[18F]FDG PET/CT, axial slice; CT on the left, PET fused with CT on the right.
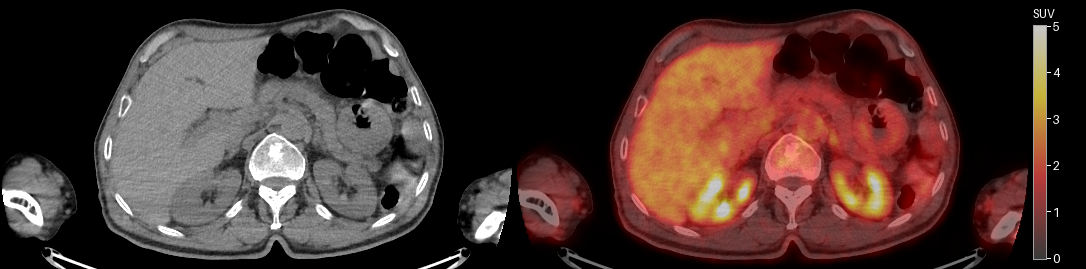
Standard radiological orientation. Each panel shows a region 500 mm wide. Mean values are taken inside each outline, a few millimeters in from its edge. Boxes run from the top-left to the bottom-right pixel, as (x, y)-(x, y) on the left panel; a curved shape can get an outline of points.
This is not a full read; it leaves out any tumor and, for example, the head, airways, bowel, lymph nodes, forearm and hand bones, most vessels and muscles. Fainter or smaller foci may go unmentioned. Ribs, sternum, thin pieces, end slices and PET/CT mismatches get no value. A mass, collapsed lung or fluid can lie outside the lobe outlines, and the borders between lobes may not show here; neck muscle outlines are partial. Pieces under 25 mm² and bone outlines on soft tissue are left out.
Abdomen.
[{"structure": "left adrenal gland", "location": "(314, 135)-(325, 150)"}, {"structure": "right adrenal gland", "location": "(226, 147)-(239, 159)"}, {"structure": "left kidney", "location": "(314, 160)-(376, 216)", "uptake": "SUVmean 3.3"}, {"structure": "right kidney", "location": "(172, 171)-(240, 223)", "uptake": "SUVmean 3.9"}, {"structure": "liver", "location": "(112, 38)-(267, 223)", "uptake": "SUVmean 2.5"}, {"structure": "pancreas", "location": "outline (272, 80) (303, 84) (328, 101) (333, 106) (336, 140) (353, 159) (343, 159) (329, 150) (320, 120) (307, 103) (291, 96) (261, 100) (261, 87)", "uptake": "SUVmean 1.5"}, {"structure": "spleen", "location": "(391, 166)-(404, 182) and (405, 123)-(416, 140) and (401, 181)-(411, 191)"}, {"structure": "stomach", "location": "(335, 103)-(391, 153)", "uptake": "SUVmean 1.6"}, {"structure": "aorta", "location": "(280, 112)-(310, 139)", "uptake": "SUVmean 2.0"}, {"structure": "inferior vena cava", "location": "(224, 127)-(248, 151)", "uptake": "SUVmean 1.9"}, {"structure": "portal and splenic vein", "location": "(198, 115)-(223, 130)"}, {"structure": "left deep back muscles", "location": "(284, 201)-(356, 244)", "uptake": "SUVmean 0.8"}, {"structure": "right deep back muscles", "location": "(199, 203)-(267, 245)", "uptake": "SUVmean 0.7"}, {"structure": "left humerus", "location": "(476, 211)-(504, 238)", "uptake": "SUVmean 0.5"}, {"structure": "right humerus", "location": "(3, 189)-(42, 225)", "uptake": "SUVmean 0.4"}, {"structure": "vertebrae (parts of two levels)", "location": "(249, 134)-(304, 180) and (260, 186)-(268, 191) and (283, 186)-(294, 190) and outline (285, 190) (294, 192) (279, 207) (279, 226) (272, 228) (272, 208) (259, 193) (272, 191) (277, 196)", "uptake": "SUVmean 2.0"}, {"structure": "right ribs", "location": "(119, 96)-(130, 116) and (105, 138)-(110, 159) and (116, 195)-(131, 214) and (226, 202)-(240, 216) and (159, 227)-(181, 236)"}, {"structure": "left ribs", "location": "(411, 88)-(420, 105) and (424, 123)-(431, 139) and (416, 173)-(427, 194) and (316, 205)-(331, 218) and (372, 215)-(393, 226)"}]
Increased uptake in or close to the left kidney lies at (330, 195)-(338, 204) and (353, 175)-(364, 209); highest among them: peak above SUV 5, the top of the scale. Increased uptake in or close to the right kidney lies at (182, 177)-(205, 212), (200, 202)-(213, 217) and (223, 185)-(232, 199); brightest of these: peak above SUV 5, the top of the scale.